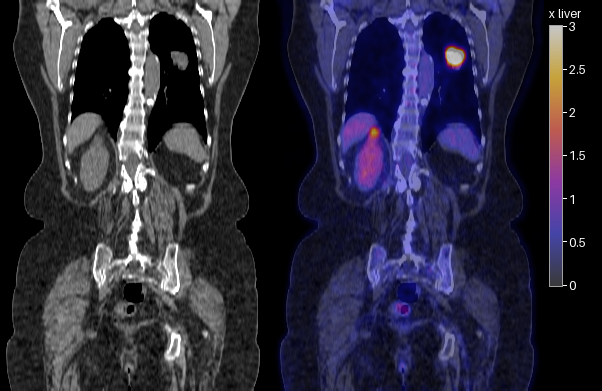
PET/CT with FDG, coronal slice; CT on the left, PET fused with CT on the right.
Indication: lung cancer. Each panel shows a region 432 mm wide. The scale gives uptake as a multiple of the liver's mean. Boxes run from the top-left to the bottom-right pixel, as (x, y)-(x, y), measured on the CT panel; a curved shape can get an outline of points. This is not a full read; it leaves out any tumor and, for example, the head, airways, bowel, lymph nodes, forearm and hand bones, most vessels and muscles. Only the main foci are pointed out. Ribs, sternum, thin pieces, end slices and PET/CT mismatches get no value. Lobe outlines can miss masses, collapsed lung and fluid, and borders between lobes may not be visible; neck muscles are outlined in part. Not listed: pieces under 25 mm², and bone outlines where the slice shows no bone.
The plane lies in the back part of the trunk.
Outlined structures:
- Right kidney: (80, 144)-(108, 190); about 1.2 x liver
- Liver: (67, 113)-(101, 152); mean uptake on this slice 0.9 times the whole liver's mean
- Lower lobe of the left lung: (148, 50)-(205, 149); about 0.3 x liver
- Lower lobe of the right lung: (72, 44)-(129, 137); about 0.3 x liver
- Upper lobe of the left lung: (149, 13)-(197, 62); about 0.3 x liver
- Upper lobe of the right lung: (78, 19)-(126, 65); about 0.3 x liver
- Spleen: (163, 122)-(205, 162); about 0.7 x liver
- Aorta: (145, 53)-(160, 105); about 0.7 x liver
- Left paraspinal muscles: (139, 181)-(173, 249) and (138, 0)-(152, 15); about 0.3 x liver
- Right paraspinal muscles: (98, 197)-(132, 255) and (115, 0)-(129, 18); about 0.2 x liver
- Left gluteus maximus: (192, 278)-(222, 337)
- Right gluteus maximus: (44, 256)-(90, 381); about 0.3 x liver
- Left gluteus medius: (179, 250)-(194, 287); about 0.2 x liver
- Left iliac bone: (163, 244)-(178, 293); about 0.6 x liver
- Left ischium: (165, 325)-(180, 362); about 0.3 x liver
- Right iliac bone: (93, 244)-(111, 284); about 0.6 x liver
- Sacrum: (102, 250)-(165, 287); about 0.5 x liver
- Left scapula: outline (196, 6) (200, 6) (201, 9) (210, 9) (211, 13) (210, 24) (213, 31) (214, 44) (214, 68) (211, 83) (209, 78) (211, 77) (214, 65) (214, 47) (211, 40) (211, 28) (206, 19) (198, 12)
- Right scapula: outline (48, 0) (58, 0) (58, 8) (59, 9) (59, 12) (60, 13) (60, 15) (61, 16) (65, 16) (65, 21) (66, 22) (69, 22) (70, 21) (70, 19) (70, 21) (71, 22) (70, 27) (66, 27) (65, 28) (65, 30) (63, 34) (63, 37) (61, 41) (61, 49) (60, 50) (60, 55) (59, 56) (59, 62) (58, 63) (58, 74) (60, 78) (60, 83) (61, 84) (61, 87) (60, 88) (60, 90) (59, 90) (59, 84) (58, 83) (58, 59) (59, 58) (59, 50) (60, 49) (60, 44) (61, 43) (61, 31) (62, 30) (62, 25) (60, 24) (60, 22) (58, 21) (58, 19) (56, 18) (55, 13) (53, 12) (53, 9) (52, 8) (49, 8) (49, 6) (47, 5)
- Vertebrae (parts of 17 levels): (132, 0)-(134, 5) and (129, 9)-(140, 18) and (138, 16)-(148, 24) and (120, 19)-(131, 27) and (130, 31)-(147, 46) and (131, 47)-(146, 58) and (130, 59)-(143, 71) and (130, 72)-(142, 83) and (130, 84)-(142, 99) and (126, 97)-(143, 112) and (122, 113)-(144, 127) and (120, 128)-(143, 146) and (119, 147)-(142, 159) and (135, 163)-(154, 190) and (121, 166)-(131, 190) and (142, 178)-(145, 187) and (121, 181)-(126, 193) and (113, 188)-(115, 193) and (132, 191)-(138, 205) and (132, 210)-(140, 224) and (131, 225)-(137, 240) and (129, 241)-(136, 249); about 0.6 x liver
- Right ribs: (115, 19)-(120, 24) and (85, 22)-(91, 30) and (78, 38)-(81, 43) and (75, 50)-(78, 55) and (72, 59)-(76, 68) and (70, 75)-(74, 83) and (70, 94)-(72, 102) and (68, 113)-(70, 121) and (64, 135)-(66, 146) and (66, 160)-(69, 168)
- Left ribs: (149, 13)-(156, 18) and (179, 16)-(186, 21) and (146, 28)-(148, 33) and (192, 28)-(196, 33) and (195, 38)-(198, 46) and (197, 50)-(200, 58) and (198, 66)-(202, 74) and (200, 84)-(203, 96) and (204, 109)-(207, 118) and (208, 135)-(210, 146) and (144, 150)-(147, 155) and (203, 163)-(208, 171) and (188, 185)-(194, 190)
Focal uptake in the left lung field, in or next to the upper lobe of the left lung, at (171, 47)-(191, 68): peak above the display maximum of 3 x liver.
There is also increased uptake at (97, 128)-(103, 134) (up to 2.6 x liver).